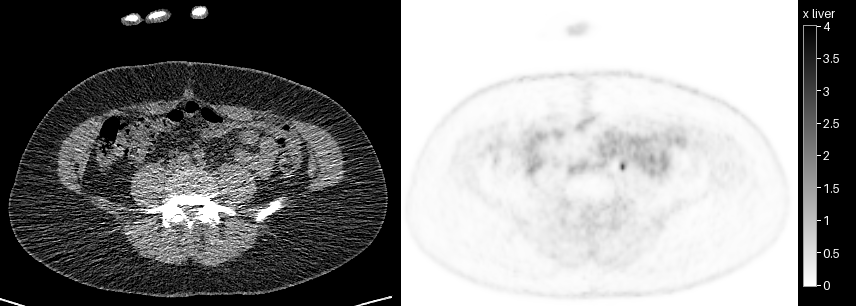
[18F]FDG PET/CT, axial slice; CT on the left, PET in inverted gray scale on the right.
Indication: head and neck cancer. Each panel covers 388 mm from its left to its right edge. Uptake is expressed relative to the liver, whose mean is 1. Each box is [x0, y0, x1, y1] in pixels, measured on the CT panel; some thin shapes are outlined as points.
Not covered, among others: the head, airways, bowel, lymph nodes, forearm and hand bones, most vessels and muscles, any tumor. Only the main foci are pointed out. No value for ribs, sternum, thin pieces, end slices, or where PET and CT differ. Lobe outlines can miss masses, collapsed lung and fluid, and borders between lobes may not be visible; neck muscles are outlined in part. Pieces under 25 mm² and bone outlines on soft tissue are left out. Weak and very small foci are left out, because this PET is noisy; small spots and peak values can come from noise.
Lower abdomen, at the iliac crests.
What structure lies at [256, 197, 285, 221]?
Left iliac bone.
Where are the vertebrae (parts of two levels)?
At [147, 195, 234, 220] and [174, 215, 180, 221] and [200, 215, 208, 222].
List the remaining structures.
Left psoas muscle: [216, 165, 254, 201]; about 0.3 x liver
Left common iliac vein: [184, 163, 191, 167]
Right common iliac vein: [168, 160, 180, 171]
Right psoas muscle: [130, 163, 166, 205]; about 0.3 x liver
Left common iliac artery: [198, 158, 206, 167]
Right paraspinal muscles: [127, 220, 187, 261]; about 0.3 x liver
Left paraspinal muscles: [198, 220, 255, 264]; about 0.3 x liver
Right common iliac artery: [178, 152, 189, 162]